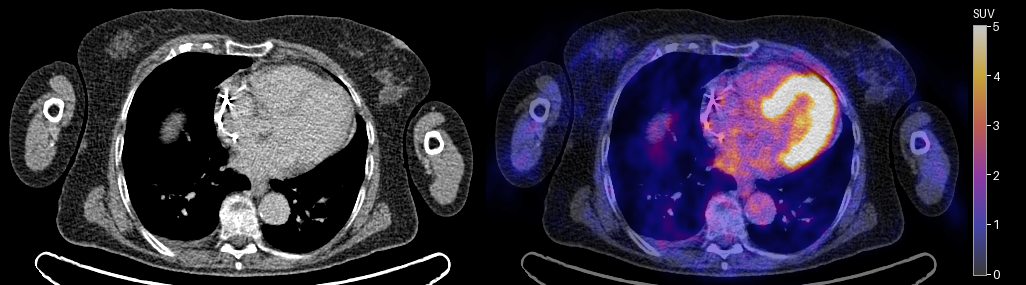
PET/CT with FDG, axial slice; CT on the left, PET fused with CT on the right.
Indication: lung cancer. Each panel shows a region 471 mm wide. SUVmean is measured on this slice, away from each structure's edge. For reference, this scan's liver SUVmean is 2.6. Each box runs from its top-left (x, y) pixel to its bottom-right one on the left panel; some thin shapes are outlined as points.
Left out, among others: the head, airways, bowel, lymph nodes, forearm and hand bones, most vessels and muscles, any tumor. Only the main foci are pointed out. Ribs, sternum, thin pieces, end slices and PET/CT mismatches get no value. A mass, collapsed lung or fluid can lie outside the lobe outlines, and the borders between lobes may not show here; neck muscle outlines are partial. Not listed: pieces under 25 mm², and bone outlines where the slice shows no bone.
Thoracic level.
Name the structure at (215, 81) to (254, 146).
Right atrium, SUVmean about 1.9, below the liver.
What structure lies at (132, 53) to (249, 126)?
Right middle lobe, SUVmean about 0.6, well below the liver.
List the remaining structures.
Right lower lobe: (123, 105) to (249, 246); SUVmean about 0.8, well below the liver
Left atrium: (237, 135) to (292, 174); SUVmean about 2.3, similar to the liver
Aorta: (258, 193) to (289, 224); SUVmean about 1.9, below the liver
Right humerus: (43, 98) to (63, 122); SUVmean about 0.7
Vertebrae (parts of two levels): (221, 209) to (257, 238) and (221, 245) to (256, 257) and (235, 262) to (240, 269)
Left ventricle: (269, 90) to (343, 160); SUVmean about 3.9, above the liver
Left deep back muscles: (244, 255) to (282, 268); SUVmean about 1.0
Left upper lobe: (346, 116) to (366, 147)
Right ventricle: (250, 65) to (323, 112); SUVmean about 2.7, similar to the liver
Left humerus: (424, 131) to (443, 154); SUVmean about 1.1
Left ribs: (341, 79) to (360, 104) and (367, 124) to (373, 143) and (366, 156) to (373, 178) and (346, 190) to (363, 228) and (254, 231) to (300, 257)
Left lower lobe: (263, 144) to (366, 252); SUVmean about 0.7, well below the liver
Sternum: (227, 41) to (267, 55)
Right deep back muscles: (195, 255) to (232, 268)
Right ribs: (166, 48) to (176, 60) and (121, 92) to (134, 118) and (115, 136) to (123, 164) and (118, 176) to (129, 212) and (144, 232) to (174, 255)
Myocardium: outline (321, 82) (333, 82) (345, 90) (353, 104) (353, 117) (348, 134) (337, 151) (319, 163) (298, 169) (293, 166) (293, 161) (319, 152) (337, 134) (343, 118) (343, 99) (333, 89) (321, 89) (294, 114) (288, 117) (270, 115) (293, 96); over SUV 5, where the scale ends